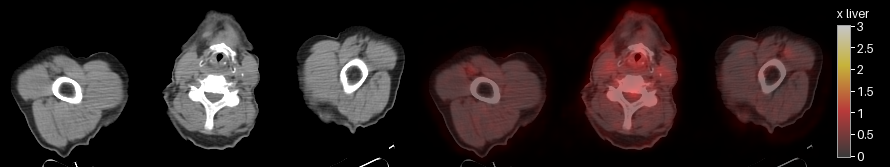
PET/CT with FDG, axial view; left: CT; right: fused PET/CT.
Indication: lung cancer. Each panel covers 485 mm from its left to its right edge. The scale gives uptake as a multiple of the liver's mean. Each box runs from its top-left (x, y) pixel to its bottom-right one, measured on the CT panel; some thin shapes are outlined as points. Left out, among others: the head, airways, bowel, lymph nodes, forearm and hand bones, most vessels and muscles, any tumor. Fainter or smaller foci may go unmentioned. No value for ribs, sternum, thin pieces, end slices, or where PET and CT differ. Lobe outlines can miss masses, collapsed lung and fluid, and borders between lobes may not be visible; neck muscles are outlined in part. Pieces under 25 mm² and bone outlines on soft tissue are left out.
Level of the middle cervical spine.
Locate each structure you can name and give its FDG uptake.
[{"structure": "left paraspinal muscles (part)", "location": "(217, 113) to (233, 128)"}, {"structure": "right paraspinal muscles (part)", "location": "(186, 109) to (200, 122)"}, {"structure": "left humerus", "location": "(341, 59) to (367, 92)", "uptake": "about 0.2 x liver"}, {"structure": "right humerus", "location": "(52, 77) to (81, 103)", "uptake": "about 0.2 x liver"}, {"structure": "cervical vertebrae (parts of two levels)", "location": "(209, 76) to (218, 80) and (189, 77) to (238, 128)"}]